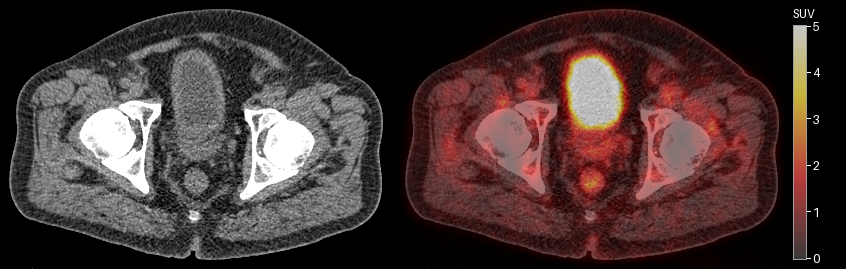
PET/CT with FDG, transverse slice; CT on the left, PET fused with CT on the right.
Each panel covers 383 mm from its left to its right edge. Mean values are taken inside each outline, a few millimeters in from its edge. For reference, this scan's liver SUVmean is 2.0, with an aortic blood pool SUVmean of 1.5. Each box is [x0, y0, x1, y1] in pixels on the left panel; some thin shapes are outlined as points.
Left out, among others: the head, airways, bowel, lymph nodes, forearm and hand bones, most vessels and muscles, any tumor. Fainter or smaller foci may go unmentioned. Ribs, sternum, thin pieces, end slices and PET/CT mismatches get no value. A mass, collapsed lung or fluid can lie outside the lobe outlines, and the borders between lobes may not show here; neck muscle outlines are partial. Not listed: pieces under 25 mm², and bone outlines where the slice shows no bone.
Pelvis.
The urinary bladder is at [171, 49, 225, 135], peak above SUV 5, the top of the scale. Left external iliac or femoral artery: [275, 86, 287, 97]. Right external iliac or femoral artery at [120, 78, 130, 88]. The left external iliac or femoral vein is at [260, 90, 274, 105]. Right external iliac or femoral vein: [129, 83, 143, 95]. Left gluteus maximus, [217, 181, 357, 239], SUVmean 0.6. Right gluteus maximus, [31, 170, 170, 237], SUVmean 0.6. Left gluteus medius at [328, 161, 347, 180]. The right gluteus medius is at [40, 129, 60, 169]. Left gluteus minimus: [323, 126, 336, 155]. The right gluteus minimus is at [60, 144, 68, 155]. The left iliopsoas is at [275, 89, 324, 115], SUVmean 1.1. Right iliopsoas [84, 76, 116, 100]: SUVmean 0.9. Left hip bone around the acetabulum, [240, 109, 297, 199], SUVmean 1.1. Right hip bone around the acetabulum, [103, 101, 160, 192], SUVmean 1.1. The coccyx or lowest sacrum is at [191, 213, 197, 220]. Left femur [263, 120, 314, 168]: SUVmean 0.5. Right femur [80, 108, 134, 159]: SUVmean 0.7.